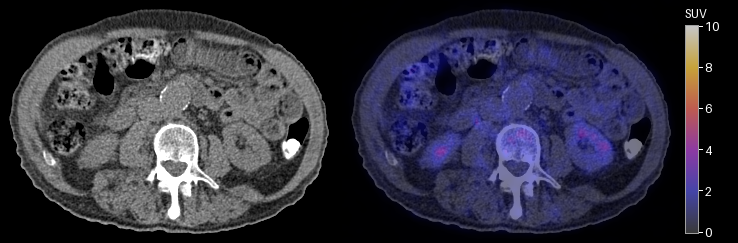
FDG PET/CT, transverse slice; left: CT; right: fused PET/CT.
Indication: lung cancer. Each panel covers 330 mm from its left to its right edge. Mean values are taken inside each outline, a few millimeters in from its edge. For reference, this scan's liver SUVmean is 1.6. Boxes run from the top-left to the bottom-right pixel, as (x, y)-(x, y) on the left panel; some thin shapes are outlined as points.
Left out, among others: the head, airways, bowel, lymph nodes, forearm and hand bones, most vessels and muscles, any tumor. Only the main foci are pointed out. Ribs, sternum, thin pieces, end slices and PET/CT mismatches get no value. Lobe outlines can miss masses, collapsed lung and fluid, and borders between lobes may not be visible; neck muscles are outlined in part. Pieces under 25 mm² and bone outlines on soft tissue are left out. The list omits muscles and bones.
Abdominal level.
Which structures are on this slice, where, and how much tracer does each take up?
| Structure | Location | Uptake |
|---|---|---|
| left kidney | (222, 123)-(270, 170) | mean SUV 2.0, above the liver |
| right kidney | (82, 134)-(116, 166) | mean SUV 2.2, above the liver |
| aorta | (160, 83)-(190, 114) | mean SUV 1.3, below the liver |
| IVC | (137, 97)-(161, 119) | mean SUV 1.3, below the liver |